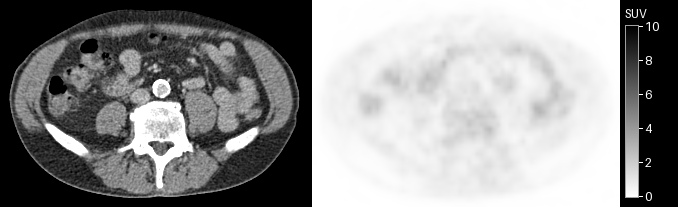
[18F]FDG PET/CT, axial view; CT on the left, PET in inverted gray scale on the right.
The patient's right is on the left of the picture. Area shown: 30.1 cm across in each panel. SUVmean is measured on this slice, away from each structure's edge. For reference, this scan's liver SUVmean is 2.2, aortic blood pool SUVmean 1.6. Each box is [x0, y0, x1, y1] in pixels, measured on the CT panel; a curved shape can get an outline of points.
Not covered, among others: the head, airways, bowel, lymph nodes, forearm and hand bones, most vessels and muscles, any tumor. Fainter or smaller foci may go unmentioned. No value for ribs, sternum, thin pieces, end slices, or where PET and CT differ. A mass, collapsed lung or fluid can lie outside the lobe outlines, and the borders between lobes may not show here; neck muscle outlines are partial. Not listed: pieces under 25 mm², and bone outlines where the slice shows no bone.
Level of the iliac crests.
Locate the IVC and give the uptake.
At [131, 88, 150, 103]; mean SUV 1.2, below the liver.
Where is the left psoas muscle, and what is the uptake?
At [185, 93, 214, 132]; mean SUV 0.7.
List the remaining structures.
Left iliac bone: [224, 127, 260, 151]
Aorta: [154, 80, 168, 95]
Right paraspinal muscles: [97, 156, 154, 190]; mean SUV 0.7
Right iliac bone: outline 43,119 64,135 79,142 88,152 85,155 76,154 56,141 44,126; mean SUV 0.8
Left paraspinal muscles: [166, 154, 216, 190]; mean SUV 0.8
Right psoas muscle: [95, 102, 127, 133]; mean SUV 0.8
Vertebra: [119, 102, 191, 187]; mean SUV 1.6